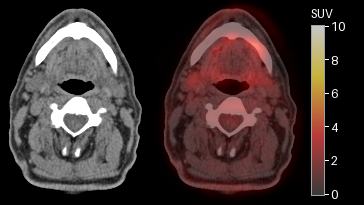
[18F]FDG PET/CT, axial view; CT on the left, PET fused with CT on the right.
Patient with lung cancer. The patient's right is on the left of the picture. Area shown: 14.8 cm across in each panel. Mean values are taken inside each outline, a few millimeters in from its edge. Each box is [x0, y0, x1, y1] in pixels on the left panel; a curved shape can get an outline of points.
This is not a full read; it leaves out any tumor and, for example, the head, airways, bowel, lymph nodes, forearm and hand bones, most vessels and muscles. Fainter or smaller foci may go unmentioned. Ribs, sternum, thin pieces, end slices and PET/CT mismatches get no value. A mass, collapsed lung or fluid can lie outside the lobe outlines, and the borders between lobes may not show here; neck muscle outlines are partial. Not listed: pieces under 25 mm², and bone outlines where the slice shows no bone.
Level of the middle cervical spine.
Cervical vertebrae (parts of two levels) outline 74,97 84,98 94,115 101,107 105,109 104,113 97,115 97,125 88,126 74,136 52,123 54,110 51,108 51,104 64,105 and [75, 149, 79, 156]: SUVmean 2.0.
A focus of increased uptake lies at the level of the middle of the neck, over 4 cm in front of the spine, at [91, 39, 107, 56]; peak SUV 4.4 in this picture. Focal uptake at the level of the middle of the neck, over 4 cm in front of the spine, near the midline, at [68, 35, 80, 44]: peak SUV 3.3 in this picture. A focus of increased uptake lies at the level of the middle of the neck, left of the midline, in front of the spine, at [90, 73, 108, 84]; peak SUV 3.3 in this picture. There is a focus of increased uptake at the level of the middle of the neck, right of the midline, in front of the spine (peak SUV 3.1 in this picture), at [55, 72, 67, 79]. There is a focus of increased uptake at the level of the middle of the neck, over 4 cm in front of the spine (peak SUV 3.0 in this picture), at [58, 47, 66, 53].